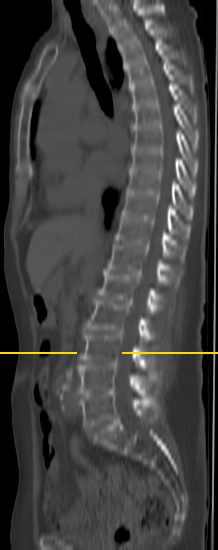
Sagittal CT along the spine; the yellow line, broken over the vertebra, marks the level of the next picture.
Level: L3.
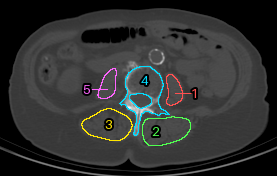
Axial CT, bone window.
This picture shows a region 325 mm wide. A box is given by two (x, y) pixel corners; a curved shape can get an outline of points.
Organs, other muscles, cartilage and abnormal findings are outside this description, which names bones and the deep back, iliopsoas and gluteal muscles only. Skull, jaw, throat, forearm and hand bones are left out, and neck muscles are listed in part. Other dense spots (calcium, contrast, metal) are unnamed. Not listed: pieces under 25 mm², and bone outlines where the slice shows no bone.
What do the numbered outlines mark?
1: left psoas
2: left deep back muscles
3: right deep back muscles
4: L3 vertebra
5: right psoas